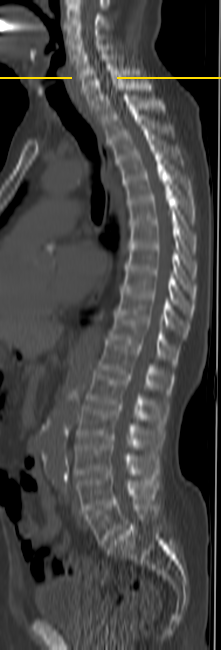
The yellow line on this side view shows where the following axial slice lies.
Level: C6.
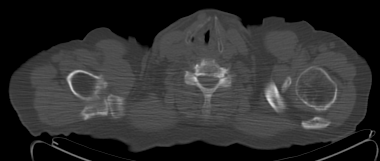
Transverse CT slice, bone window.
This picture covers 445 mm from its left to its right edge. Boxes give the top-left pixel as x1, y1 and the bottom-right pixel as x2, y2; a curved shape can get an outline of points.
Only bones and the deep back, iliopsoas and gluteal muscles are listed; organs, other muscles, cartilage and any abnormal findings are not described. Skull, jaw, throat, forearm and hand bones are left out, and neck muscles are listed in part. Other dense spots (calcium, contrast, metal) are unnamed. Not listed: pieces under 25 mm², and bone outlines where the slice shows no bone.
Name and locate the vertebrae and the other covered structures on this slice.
| Structure | Location |
|---|---|
| C6 vertebra | outline 203,60 213,61 233,75 228,86 217,87 211,93 208,103 205,103 204,94 199,87 185,81 198,82 207,94 211,92 210,89 220,81 218,77 185,74 186,71 193,73 194,66 |
| part of C7 | x1=185 y1=76 x2=197 y2=81 and x1=205 y1=88 x2=210 y2=93 |
| left clavicle | x1=266 y1=82 x2=286 y2=111 |
| right clavicle | x1=109 y1=95 x2=122 y2=116 |
| left humerus | x1=295 y1=67 x2=336 y2=110 |
| right humerus | x1=67 y1=69 x2=106 y2=103 |
| left scapula | x1=303 y1=115 x2=329 y2=128 and x1=282 y1=77 x2=290 y2=89 |
| right scapula | x1=81 y1=94 x2=109 y2=119 |
| left deep back muscles (part) | x1=213 y1=92 x2=234 y2=116 |
| right deep back muscles (part) | x1=175 y1=90 x2=199 y2=112 |